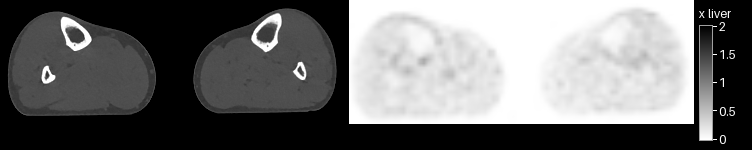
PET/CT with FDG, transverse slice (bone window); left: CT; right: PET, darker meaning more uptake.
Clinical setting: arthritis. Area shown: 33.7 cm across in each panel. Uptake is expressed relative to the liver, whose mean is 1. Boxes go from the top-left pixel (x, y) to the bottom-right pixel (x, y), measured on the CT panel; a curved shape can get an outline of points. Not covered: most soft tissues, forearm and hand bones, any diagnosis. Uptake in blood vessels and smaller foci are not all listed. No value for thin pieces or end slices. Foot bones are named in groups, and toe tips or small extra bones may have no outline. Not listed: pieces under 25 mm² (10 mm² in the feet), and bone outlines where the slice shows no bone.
The slice passes through the lower legs.
Anatomy and uptake:
- Left fibula: (293, 61) to (307, 80)
- Right fibula: (41, 65) to (55, 83)
- Left tibia: (251, 12) to (283, 52); mean uptake 0.1 times the liver's
- Right tibia: (59, 16) to (91, 50); mean uptake 0.1 times the liver's